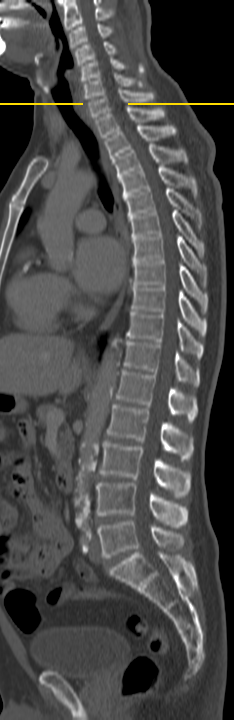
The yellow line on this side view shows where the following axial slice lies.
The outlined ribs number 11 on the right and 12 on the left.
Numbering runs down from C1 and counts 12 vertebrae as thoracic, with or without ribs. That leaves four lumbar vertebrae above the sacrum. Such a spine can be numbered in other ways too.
The line runs through the body of C7.
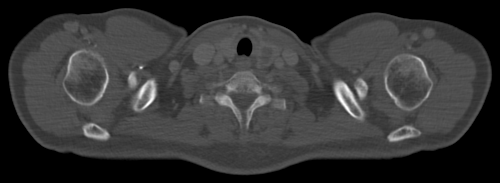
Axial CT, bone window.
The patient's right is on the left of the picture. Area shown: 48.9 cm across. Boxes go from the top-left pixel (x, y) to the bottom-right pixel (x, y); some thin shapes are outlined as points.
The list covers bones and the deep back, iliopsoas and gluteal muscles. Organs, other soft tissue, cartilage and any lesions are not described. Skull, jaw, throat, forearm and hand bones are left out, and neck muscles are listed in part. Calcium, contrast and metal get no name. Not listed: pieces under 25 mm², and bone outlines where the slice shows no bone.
[{"structure": "C7 vertebra", "location": "outline (237, 72) (250, 72) (261, 83) (281, 87) (278, 92) (267, 86) (261, 87) (260, 94) (269, 95) (270, 100) (253, 110) (247, 128) (242, 128) (233, 110) (217, 102) (214, 96) (217, 93) (229, 96) (244, 121) (248, 107) (261, 95) (255, 91) (227, 91) (224, 85) (207, 86) (208, 83) (223, 83)"}, {"structure": "part of T1", "location": "(273, 99) to (284, 108) and (201, 95) to (210, 103)"}, {"structure": "left clavicle", "location": "(333, 79) to (367, 120)"}, {"structure": "right clavicle", "location": "(130, 78) to (157, 111)"}, {"structure": "left humerus", "location": "(383, 53) to (432, 110)"}, {"structure": "right humerus", "location": "(63, 49) to (109, 105)"}, {"structure": "left scapula", "location": "(388, 125) to (419, 142) and (353, 79) to (367, 108)"}, {"structure": "right scapula", "location": "(82, 122) to (108, 140) and (127, 71) to (139, 100)"}, {"structure": "left deep back muscles (part)", "location": "(253, 109) to (283, 140)"}, {"structure": "right deep back muscles (part)", "location": "(205, 109) to (233, 137)"}]